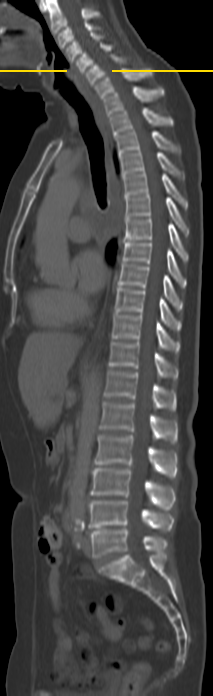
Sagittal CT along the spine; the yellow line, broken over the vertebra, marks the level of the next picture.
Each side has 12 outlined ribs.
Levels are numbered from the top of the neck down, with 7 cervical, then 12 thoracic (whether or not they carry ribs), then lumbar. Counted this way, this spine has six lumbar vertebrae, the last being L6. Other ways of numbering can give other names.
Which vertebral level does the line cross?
The line crosses the C6 vertebral body.
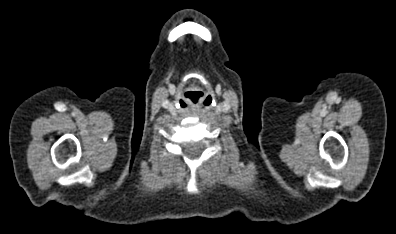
CT, axial slice, soft-tissue window.
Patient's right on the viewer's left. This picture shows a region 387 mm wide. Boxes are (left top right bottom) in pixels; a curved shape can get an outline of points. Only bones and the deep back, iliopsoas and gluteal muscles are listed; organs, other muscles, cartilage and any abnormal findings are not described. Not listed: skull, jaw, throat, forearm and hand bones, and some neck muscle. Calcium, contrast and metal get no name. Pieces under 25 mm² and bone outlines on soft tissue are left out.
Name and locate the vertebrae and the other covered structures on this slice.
Anatomy:
- Part of C5: (182 117 197 122)
- C6 vertebra: (159 123 220 141) and (167 143 178 153)
- Part of C7: outline 214,145 220,149 202,159 200,164 195,167 193,170 195,190 188,190 191,168 185,159 198,160 207,148 and (170 143 180 152)
- Left humerus: (320 130 347 170)
- Right humerus: (51 134 80 169)
- Left scapula: (310 171 339 187)
- Right scapula: (58 167 89 184)
- Left deep back muscles (part): (201 160 224 182)
- Right deep back muscles (part): (158 157 184 181)